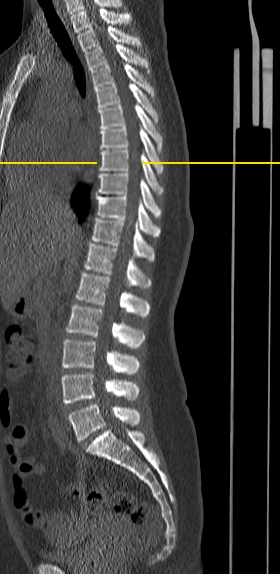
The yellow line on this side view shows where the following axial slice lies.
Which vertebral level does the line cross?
The slice is at T8.
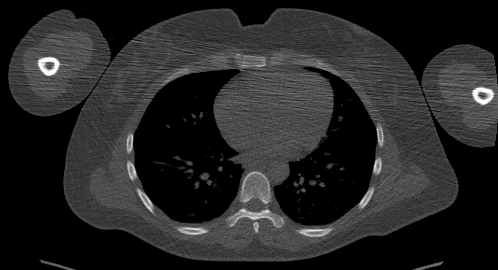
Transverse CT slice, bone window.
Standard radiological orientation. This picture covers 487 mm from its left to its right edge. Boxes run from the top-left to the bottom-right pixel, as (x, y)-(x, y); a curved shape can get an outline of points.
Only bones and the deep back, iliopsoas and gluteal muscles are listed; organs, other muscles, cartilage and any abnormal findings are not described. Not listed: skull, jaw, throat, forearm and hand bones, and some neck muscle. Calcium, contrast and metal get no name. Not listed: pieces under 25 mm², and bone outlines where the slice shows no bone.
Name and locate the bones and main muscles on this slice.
[{"structure": "part of T7", "location": "(254, 222)-(257, 230)"}, {"structure": "T8", "location": "(240, 172)-(270, 204) and (226, 208)-(283, 227)"}, {"structure": "left rib 4", "location": "(327, 66)-(336, 74)"}, {"structure": "left rib 5", "location": "(377, 126)-(382, 147)"}, {"structure": "left rib 6", "location": "(373, 158)-(381, 175)"}, {"structure": "left rib 7", "location": "(358, 188)-(373, 209)"}, {"structure": "left rib 8", "location": "(295, 228)-(330, 236)"}, {"structure": "right rib 4", "location": "(166, 70)-(186, 81)"}, {"structure": "right rib 5", "location": "(127, 134)-(133, 154)"}, {"structure": "right rib 6", "location": "(127, 161)-(136, 181)"}, {"structure": "right rib 7", "location": "(138, 189)-(155, 214)"}, {"structure": "right rib 8", "location": "(178, 227)-(208, 234)"}, {"structure": "sternum", "location": "(238, 56)-(268, 67)"}, {"structure": "left humerus", "location": "(471, 87)-(494, 105)"}, {"structure": "right humerus", "location": "(37, 56)-(59, 76)"}, {"structure": "left paraspinal muscles", "location": "(260, 222)-(296, 244)"}, {"structure": "right paraspinal muscles", "location": "(215, 220)-(251, 242)"}]